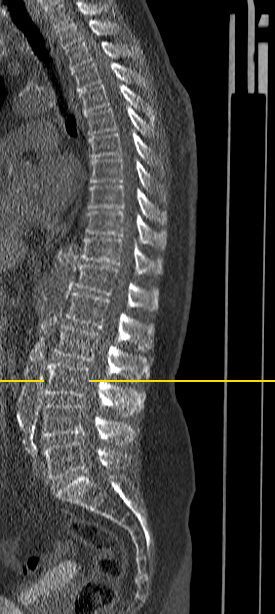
Sagittal CT along the spine; the yellow line, broken over the vertebra, marks the level of the next picture.
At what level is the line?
Level: L3.
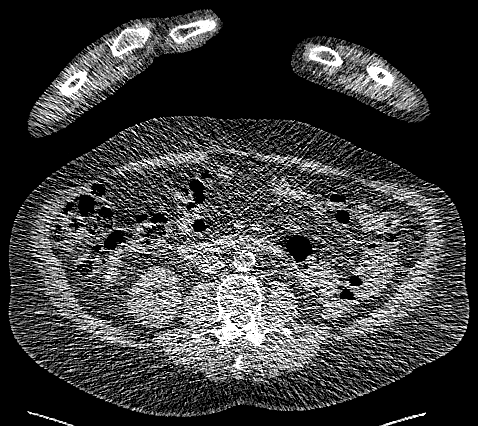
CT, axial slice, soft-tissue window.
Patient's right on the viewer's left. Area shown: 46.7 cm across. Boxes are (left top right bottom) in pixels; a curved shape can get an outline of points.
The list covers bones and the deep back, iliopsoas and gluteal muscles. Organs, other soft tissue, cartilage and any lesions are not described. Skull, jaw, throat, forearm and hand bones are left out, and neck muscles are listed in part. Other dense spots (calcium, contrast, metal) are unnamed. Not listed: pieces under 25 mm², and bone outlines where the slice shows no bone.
Anatomy:
Part of L2: (227 333 235 339) and (236 359 241 367) and (247 333 253 340)
L3 vertebra: (202 276 289 344)
Left deep back muscles: (247 334 313 378)
Right deep back muscles: (171 337 233 379)
Left psoas: (267 282 295 321)
Right psoas: (183 283 210 322)